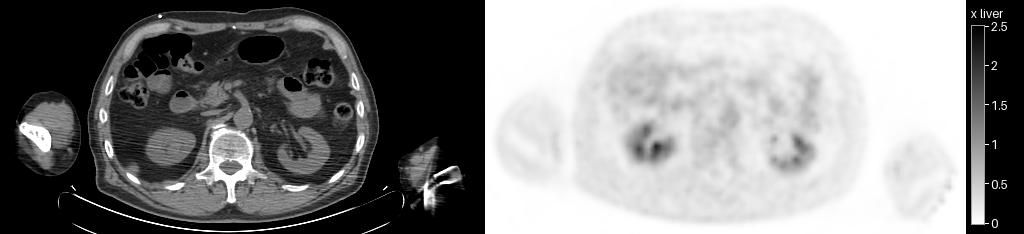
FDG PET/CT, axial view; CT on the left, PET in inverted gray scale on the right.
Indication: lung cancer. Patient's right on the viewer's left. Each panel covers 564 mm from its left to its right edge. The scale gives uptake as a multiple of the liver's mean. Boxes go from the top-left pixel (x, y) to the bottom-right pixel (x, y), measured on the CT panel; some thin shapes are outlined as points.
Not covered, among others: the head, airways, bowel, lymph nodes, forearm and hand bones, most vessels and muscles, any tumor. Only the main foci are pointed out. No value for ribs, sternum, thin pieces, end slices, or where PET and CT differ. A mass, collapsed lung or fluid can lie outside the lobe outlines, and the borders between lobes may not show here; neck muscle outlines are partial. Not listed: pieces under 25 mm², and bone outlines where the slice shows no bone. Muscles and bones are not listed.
Abdomen.
[{"structure": "left kidney", "location": "(278, 126) to (329, 174)", "uptake": "mean uptake 1.0 times the liver's"}, {"structure": "right kidney", "location": "(146, 129) to (195, 165)", "uptake": "mean uptake 1.2 times the liver's"}, {"structure": "pancreas", "location": "(201, 82) to (227, 106)", "uptake": "mean uptake 0.5 times the liver's"}, {"structure": "stomach", "location": "(238, 35) to (284, 63)", "uptake": "mean uptake 0.1 times the liver's"}, {"structure": "aorta", "location": "(233, 108) to (252, 128)", "uptake": "mean uptake 0.7 times the liver's"}, {"structure": "inferior vena cava", "location": "(203, 111) to (215, 115)"}]